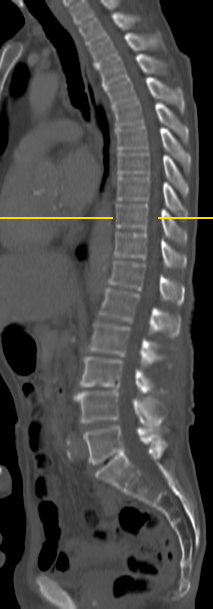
The yellow line on this side view shows where the following axial slice lies.
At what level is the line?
The slice is at T10.
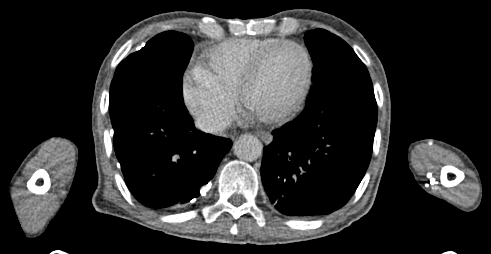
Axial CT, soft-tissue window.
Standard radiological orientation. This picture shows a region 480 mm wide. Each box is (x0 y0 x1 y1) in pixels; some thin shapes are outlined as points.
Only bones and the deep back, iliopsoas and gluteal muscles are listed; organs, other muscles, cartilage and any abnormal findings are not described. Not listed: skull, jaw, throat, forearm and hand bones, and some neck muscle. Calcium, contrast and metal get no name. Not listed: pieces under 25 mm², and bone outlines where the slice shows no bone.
The part of T9 is at (231 224 236 234). The T10 vertebra is at (205 161 264 226). Left 6th rib: (354 47 369 64). Left 7th rib: (374 84 383 106). The left 8th rib is at (373 130 379 154). Left 9th rib at (354 175 367 201). The left 10th rib is at (285 221 319 227). Right 6th rib: (111 42 130 66). Right 7th rib: (100 91 107 114). Right 8th rib at (105 131 110 157). The right 9th rib is at (116 175 133 204). Right 10th rib at (163 212 196 221). Sternum: (229 21 264 34). Left humerus at (440 165 463 186). Right humerus: (27 169 49 193). The left deep back muscles are at (240 218 286 237). Right deep back muscles at (190 216 230 234).